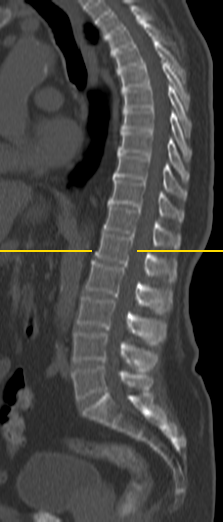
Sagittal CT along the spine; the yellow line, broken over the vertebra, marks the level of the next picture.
The slice is at L1.
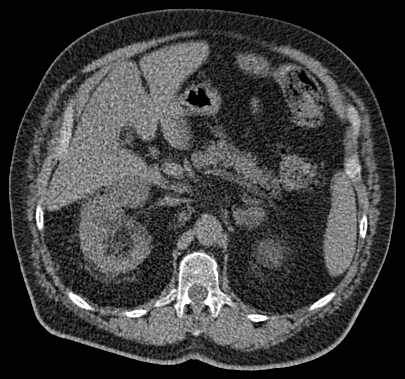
Axial CT, soft-tissue window.
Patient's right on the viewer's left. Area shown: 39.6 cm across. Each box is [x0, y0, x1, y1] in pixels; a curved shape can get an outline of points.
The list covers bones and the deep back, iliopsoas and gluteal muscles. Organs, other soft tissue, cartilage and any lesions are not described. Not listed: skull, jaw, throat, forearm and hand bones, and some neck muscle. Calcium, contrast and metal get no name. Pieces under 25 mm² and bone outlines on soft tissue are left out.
On this slice:
- L1: [159, 251, 235, 316]
- Left rib 9: [351, 166, 359, 176]
- Left rib 10: [360, 215, 366, 236]
- Left rib 11: [311, 292, 333, 308]
- Left rib 12: [250, 315, 267, 320]
- Right rib 10: [37, 204, 42, 227]
- Right rib 11: [68, 292, 90, 308]
- Right rib 12: [123, 311, 144, 316]
- Left paraspinal muscles: [203, 309, 282, 347]
- Right paraspinal muscles: [119, 309, 190, 340]